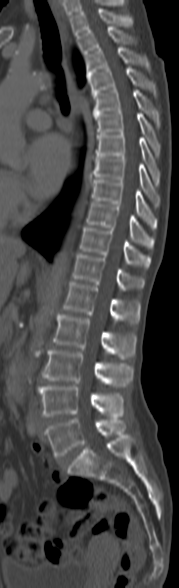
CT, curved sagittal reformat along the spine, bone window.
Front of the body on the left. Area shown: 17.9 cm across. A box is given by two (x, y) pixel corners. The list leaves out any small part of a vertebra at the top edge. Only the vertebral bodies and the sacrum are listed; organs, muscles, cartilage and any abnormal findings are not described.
The vertebral bodies shown are:
C7: (65, 0)-(80, 12) (cut by the top edge)
T1: (70, 15)-(88, 32)
T2: (78, 32)-(96, 52)
T3: (86, 53)-(106, 73)
T4: (89, 72)-(113, 92)
T5: (97, 91)-(119, 110)
T6: (98, 114)-(122, 132)
T7: (98, 135)-(124, 155)
T8: (97, 158)-(124, 179)
T9: (94, 180)-(122, 203)
T10: (87, 204)-(118, 227)
T11: (81, 228)-(111, 253)
T12: (74, 255)-(105, 281)
L1: (65, 283)-(97, 312)
L2: (56, 315)-(89, 346)
L3: (44, 351)-(82, 380)
L4: (41, 387)-(77, 416)
L5: (47, 420)-(83, 455)
Sacrum and coccyx: (67, 438)-(163, 578)